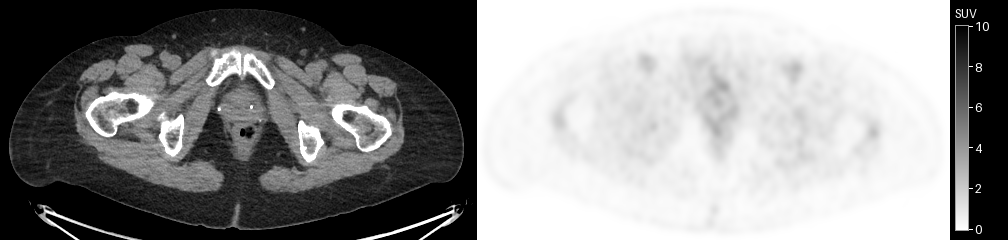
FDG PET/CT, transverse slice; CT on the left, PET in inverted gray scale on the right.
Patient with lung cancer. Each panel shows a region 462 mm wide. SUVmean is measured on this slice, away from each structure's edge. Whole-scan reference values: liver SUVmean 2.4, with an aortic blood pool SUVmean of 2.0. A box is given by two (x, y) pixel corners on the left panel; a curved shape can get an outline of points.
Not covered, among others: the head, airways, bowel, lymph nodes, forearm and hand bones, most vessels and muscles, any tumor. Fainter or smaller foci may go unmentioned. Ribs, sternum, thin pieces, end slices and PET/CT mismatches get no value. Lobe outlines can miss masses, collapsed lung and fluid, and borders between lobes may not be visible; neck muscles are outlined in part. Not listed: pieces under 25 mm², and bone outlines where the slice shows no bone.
The slice passes through the pelvis.
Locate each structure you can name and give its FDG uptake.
Structures:
- Left femoral artery: (319, 61)-(325, 68)
- Right femoral artery: (160, 52)-(169, 61)
- Left femoral vein: (308, 64)-(316, 72)
- Right femoral vein: (168, 56)-(179, 66)
- Left gluteus maximus: (263, 153)-(380, 192); SUVmean 0.7
- Right gluteus maximus: (90, 137)-(219, 191); SUVmean 0.7
- Left iliopsoas: (325, 72)-(357, 98); SUVmean 0.9
- Right iliopsoas: (128, 64)-(160, 88); SUVmean 0.9
- Left ischium: (298, 121)-(322, 161); SUVmean 1.1
- Left pubic bone: (243, 53)-(274, 89); SUVmean 1.3
- Right pubic bone: (206, 50)-(240, 86); SUVmean 1.6
- Right ischium: (159, 115)-(183, 155); SUVmean 1.3
- Left femur: (331, 103)-(390, 151); SUVmean 0.7
- Right femur: (86, 92)-(154, 136); SUVmean 0.7